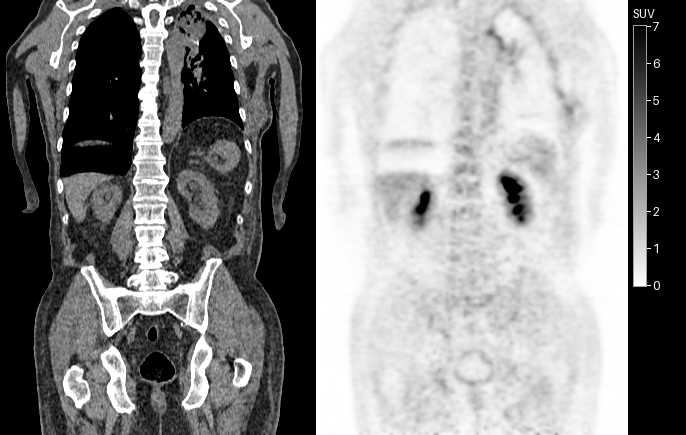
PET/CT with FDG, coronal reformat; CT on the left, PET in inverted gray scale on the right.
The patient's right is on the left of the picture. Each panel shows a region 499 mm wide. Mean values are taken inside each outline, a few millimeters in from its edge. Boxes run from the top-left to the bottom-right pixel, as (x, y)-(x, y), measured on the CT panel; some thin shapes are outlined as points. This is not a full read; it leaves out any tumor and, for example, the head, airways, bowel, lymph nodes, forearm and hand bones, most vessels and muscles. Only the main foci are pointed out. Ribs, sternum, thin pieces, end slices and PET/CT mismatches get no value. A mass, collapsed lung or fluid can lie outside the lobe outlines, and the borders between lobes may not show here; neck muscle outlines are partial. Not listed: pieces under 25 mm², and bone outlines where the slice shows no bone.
The plane lies in the back part of the trunk.
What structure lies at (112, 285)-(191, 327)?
Sacrum, mean SUV 1.6.
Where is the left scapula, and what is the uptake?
Outline (209, 0) (225, 0) (226, 2) (241, 0) (232, 10) (240, 22) (242, 35) (251, 37) (249, 46) (244, 50) (241, 46) (239, 22) (222, 3) (219, 1) (209, 3); mean SUV 0.9.
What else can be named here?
Right gluteus maximus: (51, 334)-(58, 355) and (84, 426)-(94, 434)
Left psoas muscle: (167, 199)-(186, 252); mean SUV 0.9
Left gluteus medius: (211, 268)-(254, 357); mean SUV 1.0
Left femur: (233, 358)-(251, 387); mean SUV 0.6
Aorta: (161, 36)-(184, 141); mean SUV 1.7, below the liver
Right psoas muscle: (111, 195)-(131, 258); mean SUV 1.1
Left ribs: (176, 0)-(183, 3) and (206, 2)-(216, 10) and (165, 17)-(171, 21) and (219, 19)-(227, 27) and (165, 30)-(166, 36) and (225, 36)-(231, 44) and (230, 56)-(236, 68) and (234, 81)-(238, 93) and (239, 109)-(244, 121) and (245, 141)-(250, 153) and (245, 182)-(250, 192) and (238, 216)-(241, 222)
Right pelvic bone: (100, 345)-(134, 413); mean SUV 1.0
Spleen: (208, 139)-(240, 171); mean SUV 1.9, similar to the liver
Right ribs: (87, 9)-(99, 18) and (134, 19)-(141, 23) and (76, 26)-(83, 35) and (140, 30)-(143, 36) and (71, 41)-(77, 50) and (68, 60)-(74, 72) and (67, 84)-(70, 95) and (63, 109)-(67, 121) and (57, 137)-(61, 151) and (57, 180)-(62, 192) and (63, 214)-(67, 222)
Right kidney: (90, 184)-(121, 222); mean SUV 4.2, above the liver
Vertebrae (parts of 17 levels): (149, 0)-(157, 1) and (129, 0)-(139, 8) and (142, 0)-(175, 14) and (143, 13)-(164, 33) and (143, 34)-(163, 48) and (143, 49)-(163, 63) and (143, 64)-(158, 76) and (142, 77)-(158, 91) and (142, 94)-(156, 106) and (139, 109)-(158, 123) and (136, 124)-(160, 140) and (135, 142)-(163, 158) and (133, 161)-(167, 179) and (133, 178)-(167, 200) and (134, 204)-(165, 222) and (135, 225)-(163, 245) and (134, 247)-(167, 267) and (127, 270)-(177, 290); mean SUV 1.9
Right iliac bone: (81, 266)-(119, 336); mean SUV 1.3
Right gluteus medius: (53, 274)-(95, 368); mean SUV 0.8
Upper lobe of the right lung: (74, 7)-(140, 70); mean SUV 0.5, well below the liver
Lower lobe of the right lung: (60, 54)-(140, 173); mean SUV 0.4, well below the liver
Lower lobe of the left lung: (181, 24)-(242, 128); mean SUV 0.5, well below the liver
Right paraspinal muscles: (137, 0)-(144, 5)
Left gluteus maximus: (219, 401)-(243, 434) and (253, 321)-(262, 361); mean SUV 0.9
Right scapula: outline (58, 0) (61, 0) (70, 11) (93, 3) (91, 8) (83, 8) (75, 14) (64, 30) (58, 63) (54, 68) (49, 63) (51, 54) (53, 51) (59, 50) (62, 32) (69, 21) (67, 13) (57, 5); mean SUV 0.9
Left kidney: (176, 169)-(218, 228); mean SUV 4.2, above the liver
Liver: (63, 172)-(110, 222); mean SUV 2.2
Left pelvic bone: outline (213, 257) (214, 259) (216, 257) (221, 259) (221, 261) (212, 277) (207, 303) (205, 304) (207, 325) (203, 336) (211, 349) (210, 363) (205, 367) (204, 371) (205, 380) (207, 381) (207, 393) (199, 406) (186, 410) (181, 403) (190, 389) (190, 381) (192, 380) (190, 378) (190, 360) (192, 359) (195, 345) (201, 336) (199, 330) (188, 323) (190, 304) (192, 303) (192, 291) (189, 285) (198, 282) (206, 267) (206, 261); mean SUV 1.2
Right femur: (63, 366)-(89, 408); mean SUV 0.5
Increased uptake in or close to the left kidney lies at (183, 174)-(211, 222); peak above the display maximum of SUV 7. On PET there is increased uptake at (96, 189)-(114, 224), in or next to the right kidney (peak above the display maximum of SUV 7).
There is a focus of increased uptake in the chest, left of the midline, next to the aorta (SUV up to 4.3 here), at (170, 28)-(186, 44). A focus of increased uptake lies in the chest, left of the midline, next to the aorta, at (186, 47)-(188, 50); SUV up to 3.6 here. Focal uptake in the chest, left of the midline, at (250, 107)-(255, 113): SUV up to 3.3 here.